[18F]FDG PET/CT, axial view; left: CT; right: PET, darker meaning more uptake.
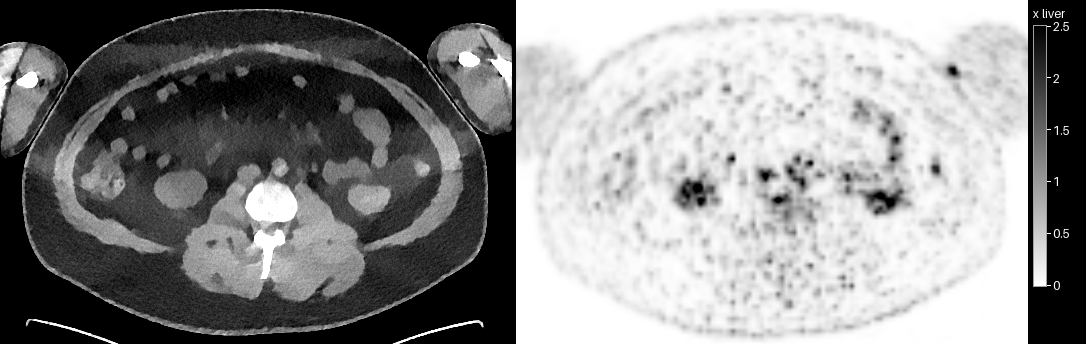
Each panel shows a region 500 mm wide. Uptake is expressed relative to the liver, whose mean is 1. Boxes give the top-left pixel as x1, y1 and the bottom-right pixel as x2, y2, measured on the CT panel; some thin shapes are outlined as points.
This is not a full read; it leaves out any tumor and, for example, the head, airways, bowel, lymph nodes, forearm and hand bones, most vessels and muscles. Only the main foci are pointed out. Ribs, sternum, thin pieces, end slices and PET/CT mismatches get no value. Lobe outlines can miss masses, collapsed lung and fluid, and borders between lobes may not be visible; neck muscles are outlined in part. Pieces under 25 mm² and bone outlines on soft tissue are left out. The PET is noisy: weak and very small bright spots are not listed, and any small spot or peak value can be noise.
Abdominal level.
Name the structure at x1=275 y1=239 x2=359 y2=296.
Left deep back muscles, mean uptake 0.3 times the liver's.
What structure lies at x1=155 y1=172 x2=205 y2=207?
Right kidney, mean uptake 1.6 times the liver's.
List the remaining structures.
Vertebra: x1=245 y1=181 x2=298 y2=221 and outline 258,233 266,236 269,245 275,236 281,236 284,241 272,250 266,278 262,278 261,275 264,250 260,243 255,243 255,234; mean uptake 0.8 times the liver's
Left psoas: x1=295 y1=185 x2=328 y2=227; mean uptake 0.2 times the liver's
Right deep back muscles: x1=188 y1=240 x2=260 y2=293; mean uptake 0.3 times the liver's
Left kidney: x1=348 y1=185 x2=389 y2=212; mean uptake 1.9 times the liver's
Right psoas: x1=211 y1=189 x2=243 y2=227; mean uptake 0.2 times the liver's
Aorta: x1=272 y1=158 x2=287 y2=175; mean uptake 1.0 times the liver's
Inferior vena cava: x1=238 y1=164 x2=260 y2=181; mean uptake 1.8 times the liver's
Increased uptake in or close to the left kidney lies at x1=354 y1=192 x2=380 y2=208; peak above 2.5 times the liver's mean, the top of the scale. Increased uptake in or close to the right kidney lies at x1=166 y1=186 x2=173 y2=198, x1=175 y1=183 x2=186 y2=193 and x1=181 y1=197 x2=188 y2=204; brightest of these: peak above 2.5 times the liver's mean, the top of the scale.